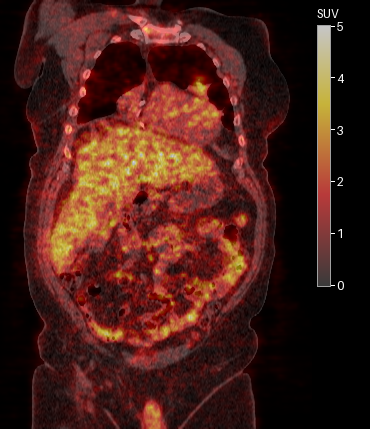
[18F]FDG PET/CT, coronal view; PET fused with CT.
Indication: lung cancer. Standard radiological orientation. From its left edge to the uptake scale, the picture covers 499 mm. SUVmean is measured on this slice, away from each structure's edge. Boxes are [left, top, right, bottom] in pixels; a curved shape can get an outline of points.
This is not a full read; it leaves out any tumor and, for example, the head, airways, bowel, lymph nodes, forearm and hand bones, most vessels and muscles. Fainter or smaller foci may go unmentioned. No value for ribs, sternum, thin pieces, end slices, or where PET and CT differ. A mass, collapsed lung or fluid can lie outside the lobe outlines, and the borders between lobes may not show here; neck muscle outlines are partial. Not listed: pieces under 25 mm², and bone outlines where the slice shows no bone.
The plane lies in the front part of the trunk.
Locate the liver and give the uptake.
Outline 113,127 128,127 138,131 149,131 165,141 180,144 194,152 203,154 212,161 215,168 204,173 196,173 189,179 179,183 168,184 167,186 155,186 143,181 143,176 145,175 145,170 143,169 137,176 140,185 138,192 129,201 121,201 115,196 108,199 107,211 109,213 107,214 109,216 105,226 89,243 76,251 76,256 69,267 57,273 54,271 49,258 49,242 59,214 74,190 73,170 76,164 77,150 82,144 95,144 101,141 107,131; SUVmean 2.8.
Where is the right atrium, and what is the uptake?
At [118, 90, 140, 110]; SUVmean 1.7.
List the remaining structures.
Portal and splenic vein: [141, 170, 144, 175]
Pancreas: [141, 191, 167, 213]
Left ribs: [197, 43, 204, 50] and [213, 58, 217, 66] and [223, 79, 228, 87] and [230, 97, 235, 104] and [233, 116, 238, 125] and [238, 135, 243, 145] and [233, 159, 241, 168]
Right upper lobe: [82, 43, 144, 100]; SUVmean 0.6
Right middle lobe: [79, 90, 126, 111] and [77, 114, 84, 121]; SUVmean 0.7
Right clavicle: [130, 17, 145, 27]
Right ventricle: [143, 84, 198, 138]; SUVmean 1.8
Myocardium: [183, 99, 219, 136]; SUVmean 2.2
Gallbladder: [108, 197, 121, 216]; SUVmean 2.0
Left ventricle: [196, 109, 215, 132]; SUVmean 2.3
Right ribs: [110, 37, 119, 42] and [94, 51, 99, 57] and [83, 69, 89, 78] and [80, 88, 85, 96] and [69, 107, 76, 115] and [65, 126, 70, 134] and [65, 146, 69, 158] and [62, 165, 67, 171]
Left upper lobe: outline 166,47 182,47 183,49 185,47 198,47 211,60 215,67 215,76 225,88 231,105 231,128 222,123 221,118 225,117 225,105 222,108 218,108 208,96 208,90 213,82 208,81 205,74 197,74 195,72 191,75 192,80 190,83 187,81 185,87 178,85 175,81 157,80 155,78 148,56 151,51 165,49; SUVmean 0.6
Sternum: [143, 22, 179, 42]
Stomach: [168, 169, 222, 211]; SUVmean 1.2
Right lower lobe: [80, 107, 112, 121]
A focus of increased uptake lies in the chest, left of the midline, at [198, 84, 204, 91]; peak SUV 4.0 in this picture.